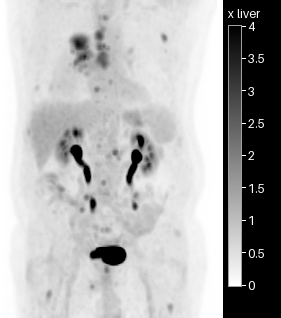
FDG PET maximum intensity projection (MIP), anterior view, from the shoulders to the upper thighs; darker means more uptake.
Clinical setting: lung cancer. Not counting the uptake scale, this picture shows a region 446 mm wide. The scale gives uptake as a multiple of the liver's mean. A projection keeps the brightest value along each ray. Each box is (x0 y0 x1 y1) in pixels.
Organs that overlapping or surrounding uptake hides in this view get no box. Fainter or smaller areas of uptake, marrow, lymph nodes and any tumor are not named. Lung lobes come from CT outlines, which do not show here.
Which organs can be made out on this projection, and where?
| Structure | Location | Uptake |
|---|---|---|
| liver | (28 100 128 180) | projected value about 1.1 x the liver's mean |
| spleen | (135 107 175 150) | projected value about 0.9 x the liver's mean |
| right kidney | (52 127 85 178) | peak above 4 times the liver's mean, the top of the scale |
| left kidney | (126 129 159 185) | peak above 4 times the liver's mean, the top of the scale |
| urinary bladder | (87 242 126 268) | peak above 4 times the liver's mean, the top of the scale |
An area of increased uptake lies in the chest, right of the midline, covering (68 24 110 70); peak uptake 3.8 times the liver's mean. A focus of increased uptake lies over the spine, at (111 149 117 155); peak uptake 2.5 times the liver's mean. Focal uptake in the chest, left of the midline, at (162 34 167 40): peak uptake 2.1 times the liver's mean.
Further increased uptake at (88 194 96 213) and (131 202 137 210) (highest among them: peak above 4 times the liver's mean, the top of the scale) lies outside the named organs, though on this projection it may overlap them. There is also increased uptake at (77 152 91 183) on this projection (peak above 4 times the liver's mean, the top of the scale).